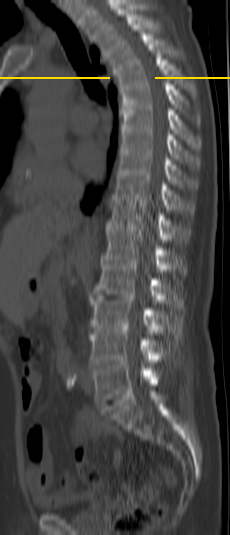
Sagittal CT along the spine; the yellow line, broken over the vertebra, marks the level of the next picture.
The line runs through the body of T6.
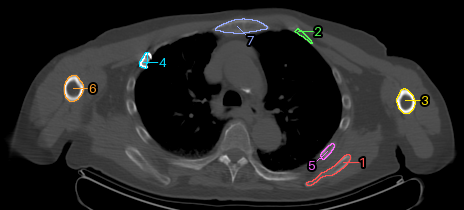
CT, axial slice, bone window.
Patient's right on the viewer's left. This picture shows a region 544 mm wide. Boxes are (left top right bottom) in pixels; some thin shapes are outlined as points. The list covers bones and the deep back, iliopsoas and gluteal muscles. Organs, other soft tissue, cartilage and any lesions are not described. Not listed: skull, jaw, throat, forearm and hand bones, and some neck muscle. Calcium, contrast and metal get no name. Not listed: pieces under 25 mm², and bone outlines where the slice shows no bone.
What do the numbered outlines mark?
1: left scapula
2: left rib 2
3: left humerus
4: right rib 3
5: left rib 6
6: right humerus
7: sternum
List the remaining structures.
T6: (222 122 250 152) and (219 157 238 180)
Part of T7: (238 157 246 163) and (222 155 229 161)
Left rib 3: (333 69 340 83)
Left rib 4: (343 95 350 108)
Left rib 5: (339 118 349 130)
Left rib 7: outline 250,153 251,158 267,170 295,173 296,177 287,180 270,180 260,175 250,162
Right rib 4: (127 78 134 90)
Right rib 5: (127 101 136 114)
Right rib 6: (136 126 150 142)
Right rib 7: outline 219,149 220,152 216,157 198,169 172,163 175,160 206,159 213,156
Right scapula: outline 127,145 135,146 160,174 169,178 169,181 163,182 153,173 136,164 125,150
Left paraspinal muscles: (238 168 257 184)
Right paraspinal muscles: (204 165 228 181)